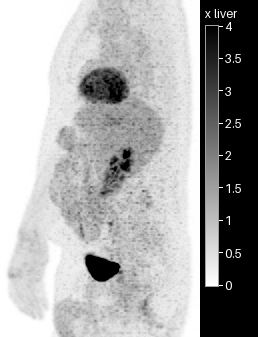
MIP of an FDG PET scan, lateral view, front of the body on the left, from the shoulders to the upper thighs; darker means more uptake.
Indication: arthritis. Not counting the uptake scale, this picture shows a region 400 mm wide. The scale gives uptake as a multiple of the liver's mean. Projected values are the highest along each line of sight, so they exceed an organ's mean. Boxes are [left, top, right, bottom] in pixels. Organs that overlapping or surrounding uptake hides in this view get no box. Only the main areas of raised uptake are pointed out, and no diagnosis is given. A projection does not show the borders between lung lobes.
Heart, [73, 56, 138, 105], peak above 4 times the liver's mean, the top of the scale. Liver [71, 82, 165, 184]: projected value about 1.5 x the liver's mean. The urinary bladder is at [83, 251, 137, 291], peak above 4 times the liver's mean, the top of the scale. Kidney region, [92, 139, 140, 205], peak above 4 times the liver's mean, the top of the scale.
Further areas of uptake project over the abdomen or pelvis at [117, 269, 123, 274]; peak uptake 3.0 times the liver's mean.